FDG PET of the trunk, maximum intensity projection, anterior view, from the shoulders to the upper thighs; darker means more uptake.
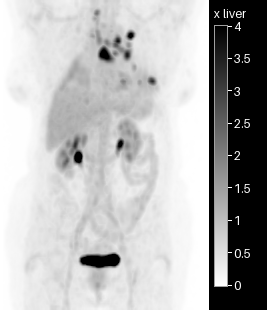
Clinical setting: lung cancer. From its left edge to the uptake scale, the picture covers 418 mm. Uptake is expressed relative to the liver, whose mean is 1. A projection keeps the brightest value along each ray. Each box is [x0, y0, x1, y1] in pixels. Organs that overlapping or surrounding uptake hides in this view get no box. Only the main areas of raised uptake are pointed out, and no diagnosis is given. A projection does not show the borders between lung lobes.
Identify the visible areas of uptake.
Liver, [45, 85, 127, 160], projected value about 1.1 x the liver's mean. Spleen [116, 97, 154, 125]: projected value about 0.8 x the liver's mean. Left kidney [113, 119, 143, 170]: peak above 4 times the liver's mean, the top of the scale. Right kidney, [51, 133, 88, 180], peak above 4 times the liver's mean, the top of the scale. Urinary bladder [77, 252, 120, 270]: peak above 4 times the liver's mean, the top of the scale.
An area of increased uptake lies in the chest, left of the midline, covering [94, 29, 131, 60]; peak uptake 3.6 times the liver's mean. Focal uptake in the left lung field, in or next to the left upper lobe, at [147, 77, 156, 85]: peak uptake 3.4 times the liver's mean. Focal uptake in the lower neck or upper chest, right of the midline, at [93, 9, 99, 18]: peak uptake 2.2 times the liver's mean. There is a focus of increased uptake in the chest, left of the midline (peak uptake 2.0 times the liver's mean), at [119, 78, 126, 88]. A focus of increased uptake lies in the chest, right of the midline, at [67, 62, 78, 80]; peak uptake 1.5 times the liver's mean.